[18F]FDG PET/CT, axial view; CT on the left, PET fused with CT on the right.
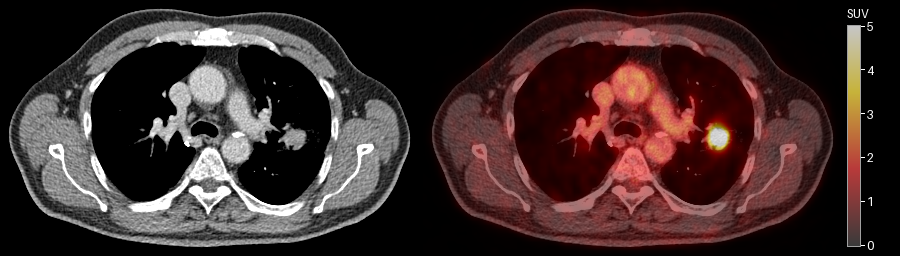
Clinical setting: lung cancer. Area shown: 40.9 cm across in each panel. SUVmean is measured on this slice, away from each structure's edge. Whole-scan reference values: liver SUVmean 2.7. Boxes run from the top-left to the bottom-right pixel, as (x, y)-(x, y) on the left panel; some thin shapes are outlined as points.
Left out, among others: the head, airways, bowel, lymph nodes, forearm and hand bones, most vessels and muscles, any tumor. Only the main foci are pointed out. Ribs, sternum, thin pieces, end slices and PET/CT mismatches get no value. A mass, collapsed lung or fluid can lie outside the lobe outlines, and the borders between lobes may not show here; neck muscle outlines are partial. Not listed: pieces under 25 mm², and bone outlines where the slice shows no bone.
Chest.
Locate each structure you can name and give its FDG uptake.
Left lower lobe, (238, 150)-(323, 204), SUVmean 0.6, well below the liver. Right lower lobe outline (192, 154) (177, 181) (157, 197) (135, 200) (116, 186) (130, 178) (168, 170): SUVmean 0.5, well below the liver. Left upper lobe (239, 47)-(329, 153): SUVmean 0.6, well below the liver. Right upper lobe (92, 44)-(203, 183): SUVmean 0.6, well below the liver. Aorta (190, 67)-(226, 103) and (221, 136)-(249, 163): SUVmean 2.1, below the liver. The pulmonary artery is at (229, 93)-(257, 135), SUVmean 2.2, below the liver. The left deep back muscles are at (213, 199)-(249, 224), SUVmean 0.8. The right deep back muscles are at (170, 199)-(201, 223), SUVmean 0.8. Left scapula: outline (361, 144) (371, 144) (372, 149) (361, 157) (356, 174) (342, 189) (324, 201) (320, 211) (315, 211) (314, 209) (324, 197) (337, 191) (355, 171) (358, 161) (357, 147). Right scapula at outline (56, 144) (62, 146) (67, 173) (82, 189) (95, 195) (106, 206) (105, 210) (93, 196) (80, 190) (66, 175) (62, 162) (49, 151) (49, 147). Sternum: (194, 29)-(232, 45). Vertebra (192, 148)-(226, 180) and (189, 187)-(229, 212): SUVmean 1.6. Right ribs: (90, 73)-(103, 92) and (84, 113)-(91, 136) and (92, 158)-(109, 190) and outline (186, 174) (190, 177) (189, 182) (168, 206) (153, 210) (133, 209) (133, 205) (146, 204) (169, 194) (184, 181). Left ribs: (321, 79)-(332, 98) and (332, 119)-(337, 140) and (319, 158)-(331, 183) and outline (229, 178) (240, 189) (266, 204) (302, 204) (283, 215) (253, 210) (231, 186).
Focal uptake in the chest, left of the midline, next to the left upper lobe and the left lower lobe, at (286, 126)-(304, 147): peak above SUV 5, the top of the scale.